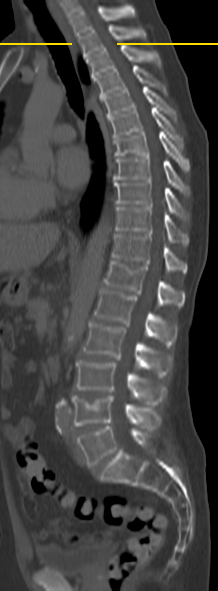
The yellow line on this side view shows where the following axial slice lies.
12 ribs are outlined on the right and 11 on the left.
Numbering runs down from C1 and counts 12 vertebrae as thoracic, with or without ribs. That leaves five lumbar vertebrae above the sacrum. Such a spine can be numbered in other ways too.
Level: T2.
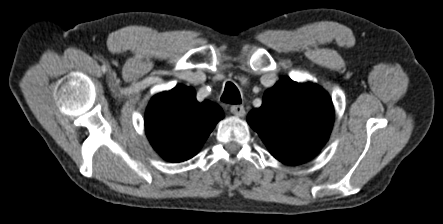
Transverse CT slice, soft-tissue window.
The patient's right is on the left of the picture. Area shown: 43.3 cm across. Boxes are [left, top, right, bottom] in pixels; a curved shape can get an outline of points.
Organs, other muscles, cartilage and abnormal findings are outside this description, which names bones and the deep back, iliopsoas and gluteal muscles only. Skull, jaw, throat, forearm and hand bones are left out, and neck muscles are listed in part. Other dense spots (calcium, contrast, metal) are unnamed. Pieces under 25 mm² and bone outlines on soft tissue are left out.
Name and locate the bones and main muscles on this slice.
Structures:
- T2: [217, 116, 248, 143]
- Part of T3: [200, 145, 227, 169] and [238, 145, 264, 169]
- Left rib 1: [289, 70, 314, 81]
- Left rib 2: [332, 88, 344, 117]
- Left rib 3: [308, 141, 336, 170] and [253, 143, 279, 166]
- Right rib 1: [151, 81, 176, 94]
- Right rib 2: [134, 113, 142, 134]
- Right rib 3: outline 205,150 207,151 199,165 177,172 166,172 152,163 156,161 179,164 194,156 197,157
- Left clavicle: [250, 49, 275, 70]
- Right clavicle: [177, 46, 216, 69]
- Right humerus: [55, 72, 95, 117]
- Left scapula: outline 371,118 384,119 386,124 371,134 368,149 350,176 349,184 359,188 358,191 344,195 338,189 320,188 314,197 311,191 314,186 339,182 357,162 366,146 366,126
- Right scapula: outline 96,102 110,127 110,138 131,160 140,163 137,167 142,172 144,169 149,173 150,183 119,154 104,147 93,155 91,176 81,172 82,146 89,132 85,126 75,124 73,118 89,110
- Left paraspinal muscles: [237, 162, 268, 187]
- Right paraspinal muscles: [195, 161, 228, 187]